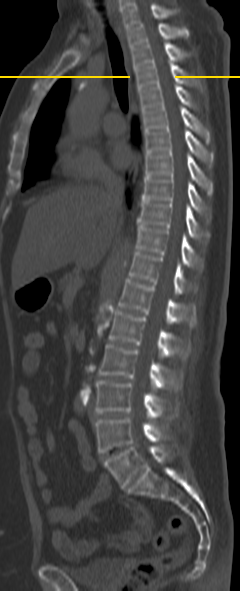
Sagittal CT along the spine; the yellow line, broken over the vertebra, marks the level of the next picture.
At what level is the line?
Level: T4.
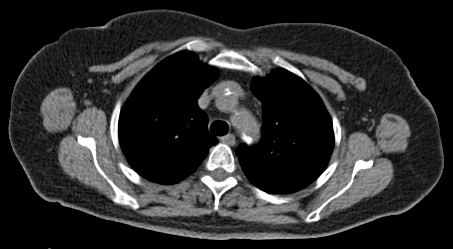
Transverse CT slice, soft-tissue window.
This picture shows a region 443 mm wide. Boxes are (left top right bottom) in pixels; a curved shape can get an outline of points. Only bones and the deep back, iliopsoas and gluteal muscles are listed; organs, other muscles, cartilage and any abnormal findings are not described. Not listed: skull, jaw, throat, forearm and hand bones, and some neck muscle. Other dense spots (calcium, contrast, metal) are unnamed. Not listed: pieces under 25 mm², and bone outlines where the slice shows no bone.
| Structure | Location |
|---|---|
| T4 | (207 145 234 171) and outline 203,177 209,177 213,182 218,183 225,182 227,178 234,178 235,184 220,195 217,205 215,205 215,194 205,182 201,181 |
| left rib 2 | (275 57 305 79) |
| left rib 3 | (333 117 340 144) |
| left rib 4 | (315 163 336 188) |
| left rib 5 | (255 190 285 202) |
| right rib 3 | (110 103 118 147) |
| right rib 4 | (121 165 140 182) |
| sternum | (211 50 255 71) |
| left scapula | outline 359,160 371,161 371,165 357,171 350,185 321,209 317,219 308,220 309,214 347,185 354,166 |
| right scapula | outline 80,136 93,139 99,167 118,188 135,200 135,207 115,200 114,191 97,169 91,151 78,142 |
| left paraspinal muscles | (223 189 252 210) |
| right paraspinal muscles | (181 185 212 207) |